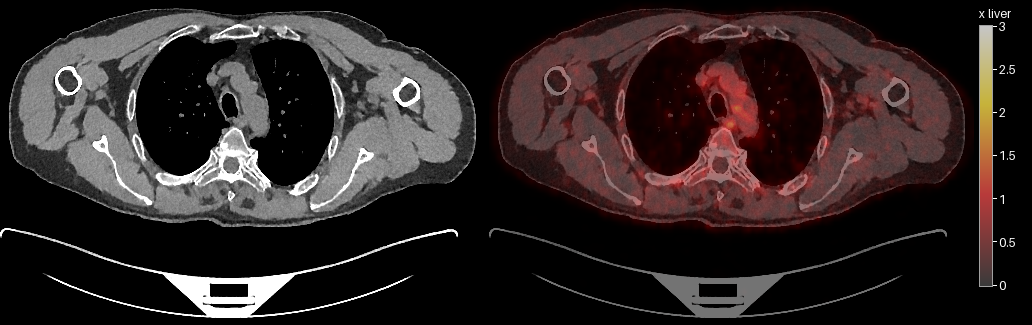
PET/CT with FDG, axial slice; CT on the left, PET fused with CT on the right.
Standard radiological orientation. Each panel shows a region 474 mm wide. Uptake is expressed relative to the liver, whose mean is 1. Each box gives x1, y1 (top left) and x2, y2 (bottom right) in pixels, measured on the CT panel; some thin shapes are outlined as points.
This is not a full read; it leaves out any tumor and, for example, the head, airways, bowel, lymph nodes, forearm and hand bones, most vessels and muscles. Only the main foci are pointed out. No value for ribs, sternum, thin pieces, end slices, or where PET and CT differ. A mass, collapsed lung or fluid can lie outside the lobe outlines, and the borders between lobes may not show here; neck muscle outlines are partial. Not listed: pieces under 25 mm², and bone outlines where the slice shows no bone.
Thoracic level.
| Structure | Location | Uptake |
|---|---|---|
| right lower lobe | x1=162 y1=161 x2=205 y2=175 | - |
| left upper lobe | x1=251 y1=39 x2=334 y2=184 | mean uptake 0.2 times the liver's |
| right upper lobe | x1=136 y1=35 x2=237 y2=166 | mean uptake 0.2 times the liver's |
| aorta | x1=242 y1=90 x2=268 y2=135 | - |
| left deep back muscles | x1=236 y1=183 x2=263 y2=205 | mean uptake 0.4 times the liver's |
| right deep back muscles | x1=193 y1=180 x2=226 y2=204 | mean uptake 0.4 times the liver's |
| left humerus | x1=394 y1=78 x2=420 y2=106 | mean uptake 0.2 times the liver's |
| right humerus | x1=54 y1=65 x2=81 y2=94 | mean uptake 0.2 times the liver's |
| left scapula | outline 361,148 373,154 371,160 357,168 347,189 334,200 312,209 314,204 323,204 333,199 348,183 357,164 | - |
| right scapula | outline 103,136 122,183 134,193 147,197 150,204 146,204 125,189 117,180 111,161 104,153 99,153 94,149 94,142 98,142 | - |
| sternum | x1=216 y1=24 x2=257 y2=38 | - |
| vertebrae (parts of two levels) | x1=217 y1=128 x2=250 y2=153 and outline 220,156 230,156 222,162 222,169 229,176 240,167 232,156 244,158 245,169 262,182 264,190 258,190 244,180 233,184 222,180 212,180 202,186 195,184 206,171 217,166 and x1=228 y1=193 x2=233 y2=200 | mean uptake 0.7 times the liver's |
| right ribs | x1=157 y1=26 x2=189 y2=52 and x1=127 y1=93 x2=135 y2=121 and x1=133 y1=136 x2=146 y2=161 and outline 213,151 216,155 215,162 194,181 165,184 157,178 161,173 175,176 189,174 202,166 | - |
| left ribs | x1=281 y1=31 x2=300 y2=41 and x1=331 y1=82 x2=343 y2=118 and x1=328 y1=137 x2=337 y2=159 and outline 251,151 256,152 255,163 260,171 272,182 271,187 266,187 248,168 247,161 and x1=288 y1=176 x2=317 y2=195 | - |